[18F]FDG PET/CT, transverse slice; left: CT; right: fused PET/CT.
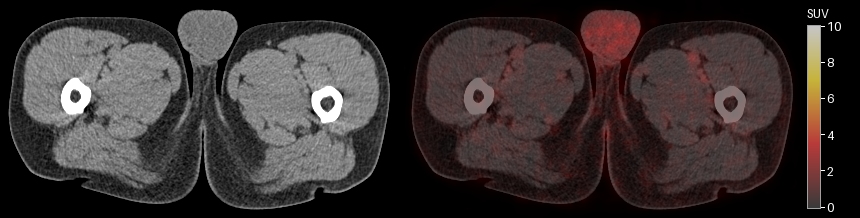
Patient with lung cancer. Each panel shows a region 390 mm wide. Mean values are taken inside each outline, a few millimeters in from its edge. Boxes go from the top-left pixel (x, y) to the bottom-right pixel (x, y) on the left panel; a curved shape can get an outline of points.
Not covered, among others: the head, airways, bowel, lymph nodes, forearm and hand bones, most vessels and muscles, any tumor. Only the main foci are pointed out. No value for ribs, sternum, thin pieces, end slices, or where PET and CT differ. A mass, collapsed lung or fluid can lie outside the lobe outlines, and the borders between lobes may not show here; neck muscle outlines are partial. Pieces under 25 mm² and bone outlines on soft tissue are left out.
Upper thighs.
Anatomy and uptake:
Left gluteus maximus: (270, 133) to (350, 179); SUVmean about 0.4
Right gluteus maximus: (57, 127) to (136, 169); SUVmean about 0.5
Left femur: (311, 86) to (342, 122); SUVmean about 0.5
Right femur: (61, 78) to (90, 114); SUVmean about 0.6